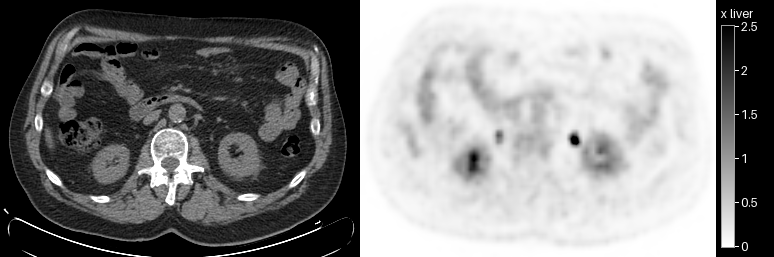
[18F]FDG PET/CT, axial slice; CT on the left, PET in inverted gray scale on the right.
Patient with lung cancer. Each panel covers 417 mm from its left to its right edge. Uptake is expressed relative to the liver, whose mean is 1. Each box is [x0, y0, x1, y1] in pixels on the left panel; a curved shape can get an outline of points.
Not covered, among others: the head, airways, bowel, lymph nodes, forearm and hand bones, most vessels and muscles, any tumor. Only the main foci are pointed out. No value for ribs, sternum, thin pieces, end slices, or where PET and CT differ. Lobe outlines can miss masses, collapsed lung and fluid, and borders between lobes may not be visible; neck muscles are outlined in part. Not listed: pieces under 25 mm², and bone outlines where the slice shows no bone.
Abdomen.
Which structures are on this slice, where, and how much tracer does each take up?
[{"structure": "left kidney", "location": "[217, 132, 260, 176]", "uptake": "mean uptake 1.1 times the liver's"}, {"structure": "right kidney", "location": "[92, 144, 129, 183]", "uptake": "mean uptake 1.2 times the liver's"}, {"structure": "liver", "location": "[46, 129, 54, 148]"}, {"structure": "aorta", "location": "[169, 103, 186, 121]", "uptake": "mean uptake 0.7 times the liver's"}, {"structure": "inferior vena cava", "location": "[143, 111, 159, 124]"}, {"structure": "left deep back muscles", "location": "[178, 178, 236, 222]", "uptake": "mean uptake 0.3 times the liver's"}, {"structure": "right deep back muscles", "location": "[106, 183, 163, 221]", "uptake": "mean uptake 0.3 times the liver's"}, {"structure": "left psoas", "location": "[191, 139, 204, 163]"}, {"structure": "right psoas", "location": "[139, 146, 150, 166]"}, {"structure": "vertebrae (parts of two levels)", "location": "[138, 129, 202, 186] and [166, 174, 184, 204] and [157, 176, 166, 184]", "uptake": "mean uptake 0.7 times the liver's"}, {"structure": "right ribs", "location": "[41, 88, 51, 94] and [35, 115, 41, 130] and [46, 170, 60, 185] and [91, 196, 108, 202]"}, {"structure": "left ribs", "location": "[311, 120, 319, 134] and [291, 171, 305, 186] and [238, 194, 257, 200]"}]
Increased uptake in or close to the left kidney lies at [211, 135, 218, 144]; peak above 2.5 times the liver's mean, the top of the scale. On PET there is increased uptake at [110, 153, 116, 169], in or next to the right kidney (peak above 2.5 times the liver's mean, the top of the scale).